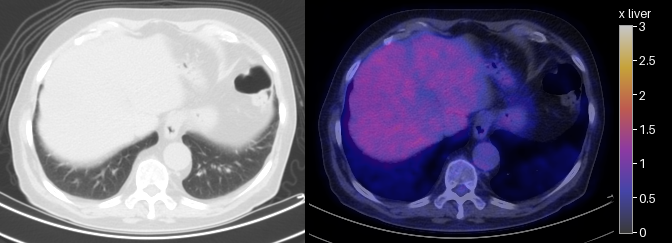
18F-FDG PET/CT, axial slice (lung window); left: CT; right: fused PET/CT.
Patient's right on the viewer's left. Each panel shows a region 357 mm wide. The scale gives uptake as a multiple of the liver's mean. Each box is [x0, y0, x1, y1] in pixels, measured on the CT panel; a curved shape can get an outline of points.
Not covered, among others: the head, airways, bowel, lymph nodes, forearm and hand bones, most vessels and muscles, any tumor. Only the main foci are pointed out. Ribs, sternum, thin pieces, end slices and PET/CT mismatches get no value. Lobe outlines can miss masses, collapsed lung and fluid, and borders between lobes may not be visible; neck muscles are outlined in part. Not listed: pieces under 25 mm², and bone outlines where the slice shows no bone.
Level of the lung bases and upper abdomen.
Liver, [40, 34, 184, 159], here 1.0 times the whole liver's mean. Left lower lobe [182, 96, 279, 199]: mean uptake 0.3 times the liver's. Right lower lobe outline 36,102 36,132 40,140 52,155 69,164 94,164 153,132 157,133 157,141 136,155 124,183 112,196 100,200 73,196 55,186 41,167 32,137 32,118: mean uptake 0.5 times the liver's. Stomach: [183, 106, 217, 131] and [174, 59, 204, 87]. Aorta, [163, 142, 190, 169], mean uptake 0.7 times the liver's. Inferior vena cava: [134, 123, 152, 135]. The left deep back muscles are at [155, 204, 196, 219], mean uptake 0.3 times the liver's. Right deep back muscles, [110, 203, 147, 218], mean uptake 0.3 times the liver's. Vertebrae (parts of two levels) [125, 160, 175, 209] and [148, 205, 153, 218]: mean uptake 0.5 times the liver's. Right ribs at [37, 61, 49, 81] and [27, 121, 32, 146] and [44, 182, 72, 203] and [100, 197, 120, 207]. Left ribs at [263, 56, 275, 71] and [279, 103, 284, 123] and [238, 162, 271, 196] and [181, 198, 205, 208].